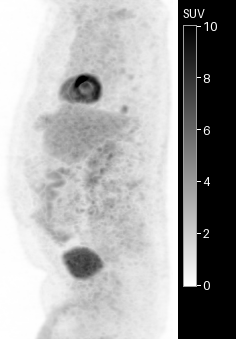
FDG PET of the trunk, maximum intensity projection, seen from the left side, from the shoulders to the upper thighs; darker means more uptake.
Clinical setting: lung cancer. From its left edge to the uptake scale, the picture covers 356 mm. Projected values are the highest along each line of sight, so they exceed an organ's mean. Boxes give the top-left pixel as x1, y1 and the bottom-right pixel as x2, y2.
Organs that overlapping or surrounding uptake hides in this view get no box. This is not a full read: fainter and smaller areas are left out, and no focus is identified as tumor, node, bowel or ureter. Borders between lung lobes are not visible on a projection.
[{"structure": "heart", "location": "x1=51 y1=64 x2=108 y2=113", "uptake": "peak above the display maximum of SUV 10"}, {"structure": "liver", "location": "x1=40 y1=100 x2=129 y2=165", "uptake": "around SUV 3.3 as projected"}, {"structure": "bladder", "location": "x1=61 y1=247 x2=104 y2=285", "uptake": "SUV up to 8.0 here"}, {"structure": "kidney region", "location": "x1=77 y1=134 x2=124 y2=198", "uptake": "SUV up to 5.4 here"}]